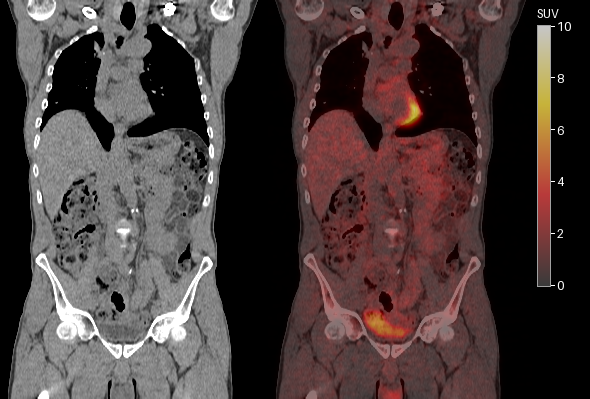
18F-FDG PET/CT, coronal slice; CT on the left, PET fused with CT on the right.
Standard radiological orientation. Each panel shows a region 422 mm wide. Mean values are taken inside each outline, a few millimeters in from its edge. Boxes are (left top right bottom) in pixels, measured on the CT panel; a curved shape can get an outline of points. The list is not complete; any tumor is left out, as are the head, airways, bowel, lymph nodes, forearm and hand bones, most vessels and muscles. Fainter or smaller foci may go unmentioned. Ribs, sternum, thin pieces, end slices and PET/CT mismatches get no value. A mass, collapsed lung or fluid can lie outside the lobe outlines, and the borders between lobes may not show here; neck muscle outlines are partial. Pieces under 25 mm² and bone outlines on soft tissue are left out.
The plane lies in the middle of the trunk.
Anatomy and uptake:
- Left adrenal gland: (134 163 142 177)
- Urinary bladder: (97 320 143 340); peak SUV 6.1 in this picture
- Liver: (38 111 105 218); SUVmean 1.7
- Left lower lobe: (127 107 208 145); SUVmean 0.4, well below the liver
- Right lower lobe: outline 63,99 81,99 86,103 93,103 94,110 108,126 111,126 112,138 109,142 109,149 103,147 85,112 74,108 56,111 46,120 40,130 42,118 48,105; SUVmean 0.4, well below the liver
- Right middle lobe: (48 73 95 104); SUVmean 0.3, well below the liver
- Left upper lobe: (140 24 201 115); SUVmean 0.3, well below the liver
- Right upper lobe: (53 34 103 74); SUVmean 0.3, well below the liver
- Pancreas: (157 157 173 164) and (143 161 146 164)
- Stomach: (127 131 180 160); SUVmean 1.9, similar to the liver
- Left thyroid lobe: (135 0 143 18)
- Right thyroid lobe: (113 0 121 20); SUVmean 0.8, below the liver
- Myocardium: (129 101 151 123); SUVmean 7.0, well above the liver
- Left atrium: (110 82 140 117); SUVmean 1.8, similar to the liver
- Right atrium: (94 90 111 119); SUVmean 1.0, below the liver
- Left ventricle: (134 105 142 115)
- Aorta: (110 137 137 214) and (124 39 150 55) and (129 223 137 248); SUVmean 1.3, below the liver
- Left common iliac artery: (119 251 134 272)
- Left iliac artery: (154 300 158 304)
- Right iliac artery: (101 257 112 265) and (90 292 94 297)
- Left external iliac or femoral vein: (151 305 158 316)
- Left iliac vein: (117 255 121 261)
- Right external iliac vein: (88 298 95 310)
- Right iliac vein: (107 251 114 258)
- Inferior vena cava: (96 154 119 214) and (108 116 113 123); SUVmean 1.2, below the liver
- Pulmonary artery: (110 62 140 78); SUVmean 1.2, below the liver
- Left gluteus medius: (204 277 220 323); SUVmean 0.8
- Right gluteus medius: (24 277 41 319); SUVmean 0.7
- Left gluteus minimus: (193 279 208 329); SUVmean 0.9
- Right gluteus minimus: (40 270 51 319); SUVmean 1.1
- Left iliopsoas: outline 151,257 165,273 171,285 197,266 193,280 184,290 180,301 172,310 163,312 160,308 159,287 152,271 and (173 341 195 366); SUVmean 0.8
- Right iliopsoas: (52 253 95 310) and (49 343 69 361); SUVmean 0.9
- Left hip bone: outline 204,257 208,257 211,265 207,271 198,277 186,319 184,321 176,321 170,328 166,338 161,342 157,342 154,338 148,336 128,357 124,357 124,345 132,345 142,341 155,318 165,313 173,313 178,308 187,293 187,288 199,271 199,266; SUVmean 1.3
- Right hip bone: outline 40,253 43,253 47,260 48,267 62,288 66,301 74,309 85,311 90,315 97,331 105,341 120,345 121,353 119,357 113,355 97,334 84,340 80,338 70,323 60,317 56,308 51,279 46,270 35,261; SUVmean 1.4
- Left clavicle: (164 2 174 16); SUVmean 1.0
- Right clavicle: (82 7 95 20); SUVmean 0.5
- Left femur: (170 324 185 342)
- Right femur: (57 322 76 340) and (37 390 48 398); SUVmean 0.7
- Left humerus: (210 0 233 20); SUVmean 0.6
- Right humerus: (27 0 54 20); SUVmean 0.6
- Vertebra: (118 229 126 233)
- Right ribs: (87 26 96 33) and (70 37 77 44) and (55 51 60 57) and (48 66 52 74) and (46 84 51 91) and (42 99 47 110) and (35 118 40 126) and (35 135 38 147) and (34 165 37 175) and (37 191 40 201)
- Left ribs: (161 28 170 35) and (178 39 184 46) and (194 60 198 68) and (197 77 201 83) and (201 96 204 104) and (204 112 207 119) and (207 127 211 138) and (209 146 212 158) and (208 172 211 183) and (204 195 208 205)